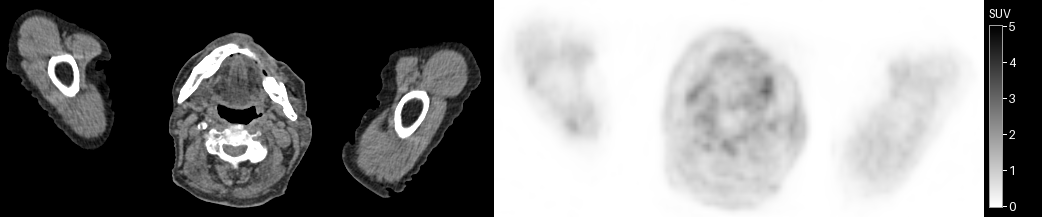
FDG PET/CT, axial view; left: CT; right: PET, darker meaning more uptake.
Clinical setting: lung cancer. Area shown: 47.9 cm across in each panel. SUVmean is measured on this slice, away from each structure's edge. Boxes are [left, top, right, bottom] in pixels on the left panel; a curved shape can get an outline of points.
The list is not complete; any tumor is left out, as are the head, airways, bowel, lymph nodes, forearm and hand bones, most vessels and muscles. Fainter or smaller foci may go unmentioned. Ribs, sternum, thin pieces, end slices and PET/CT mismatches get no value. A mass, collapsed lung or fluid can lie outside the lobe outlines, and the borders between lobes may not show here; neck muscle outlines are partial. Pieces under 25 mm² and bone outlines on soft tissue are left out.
Level of the upper cervical spine.
| Structure | Location | Uptake |
|---|---|---|
| left humerus | [394, 89, 428, 139] | SUVmean 0.6 |
| right humerus | [48, 53, 79, 97] | SUVmean 0.6 |
| cervical vertebra | [206, 129, 267, 168] | SUVmean 1.4 |
There is a focus of increased uptake at the level of the upper neck, left of the midline, in front of the spine (peak SUV 3.1 in this picture), at [267, 79, 276, 94].